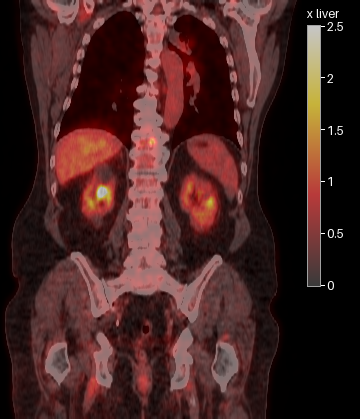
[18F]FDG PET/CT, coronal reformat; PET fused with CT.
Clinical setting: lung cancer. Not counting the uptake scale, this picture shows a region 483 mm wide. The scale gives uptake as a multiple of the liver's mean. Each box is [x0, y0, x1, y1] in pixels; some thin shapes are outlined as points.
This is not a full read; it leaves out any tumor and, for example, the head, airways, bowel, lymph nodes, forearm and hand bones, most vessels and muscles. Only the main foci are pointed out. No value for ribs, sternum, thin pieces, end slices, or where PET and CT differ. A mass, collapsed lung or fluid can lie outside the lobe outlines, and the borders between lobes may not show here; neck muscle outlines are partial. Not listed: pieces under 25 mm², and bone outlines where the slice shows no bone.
The plane lies in the back part of the trunk.
| Structure | Location | Uptake |
|---|---|---|
| right adrenal | [120, 153, 122, 158] | - |
| left kidney | [179, 172, 216, 230] | about 1.0 x liver |
| right kidney | [82, 166, 115, 224] | about 1.0 x liver |
| liver | [56, 128, 121, 183] | mean uptake on this slice 1.0 times the whole liver's mean |
| lower lobe of the left lung | [173, 50, 238, 146] and [169, 44, 174, 49] | about 0.2 x liver |
| lower lobe of the right lung | [58, 56, 143, 146] | about 0.3 x liver |
| upper lobe of the left lung | [174, 16, 226, 68] | about 0.3 x liver |
| upper lobe of the right lung | [82, 13, 143, 74] | about 0.2 x liver |
| spleen | [186, 134, 237, 199] | about 0.7 x liver |
| aorta | [162, 50, 183, 127] and [170, 38, 176, 43] | about 0.7 x liver |
| left gluteus maximus | [241, 328, 248, 352] | - |
| right gluteus maximus | [35, 316, 41, 327] | - |
| left gluteus medius | [205, 266, 248, 343] | about 0.2 x liver |
| right gluteus medius | [37, 256, 85, 343] | about 0.3 x liver |
| left psoas muscle | [164, 200, 179, 255] | about 0.2 x liver |
| right psoas muscle | [110, 197, 126, 252] | about 0.2 x liver |
| left iliac bone | outline 214,256 221,256 221,265 214,269 213,274 206,281 199,297 196,318 194,321 189,321 188,316 181,309 186,288 200,277 208,263 214,259 | about 0.3 x liver |
| left pelvic bone | [170, 328, 192, 390] | about 0.3 x liver |
| right iliac bone | outline 71,253 80,253 90,271 101,281 108,306 108,309 102,312 101,315 93,315 91,312 91,297 88,293 88,285 80,269 71,259 | about 0.4 x liver |
| right pelvic bone | [94, 335, 112, 387] | about 0.3 x liver |
| sacrum | [102, 269, 185, 305] | about 0.5 x liver |
| left clavicle | [219, 0, 227, 2] | - |
| left femur | [212, 341, 237, 393] | about 0.1 x liver |
| right femur | [45, 344, 69, 384] | about 0.2 x liver |
| left humerus | [242, 0, 271, 15] | about 0.2 x liver |
| right humerus | [47, 0, 74, 12] | about 0.3 x liver |
| left scapula | outline 228,0 241,0 248,13 259,16 253,41 253,49 259,66 259,83 256,88 253,105 248,105 247,102 250,93 250,66 246,41 244,40 240,22 232,18 231,15 224,15 224,3 227,3 | about 0.3 x liver |
| right scapula | [58, 0, 79, 24] and [83, 0, 93, 12] | about 0.4 x liver |
| vertebrae (parts of 17 levels) | [152, 0, 156, 2] and [160, 0, 165, 2] and [134, 0, 153, 12] and [163, 0, 182, 12] and [144, 13, 166, 30] and [147, 31, 162, 46] and [148, 47, 161, 62] and [150, 59, 157, 65] and [148, 75, 155, 80] and [143, 97, 155, 105] and [142, 106, 155, 121] and [136, 122, 161, 137] and [132, 138, 164, 152] and [132, 153, 165, 174] and [129, 175, 163, 193] and [129, 194, 161, 212] and [127, 213, 161, 234] and [128, 231, 159, 252] and [124, 253, 165, 271] | about 0.6 x liver |
| right ribs | [124, 0, 131, 5] and [136, 13, 143, 21] and [94, 19, 103, 27] and [83, 34, 89, 43] and [77, 50, 83, 58] and [73, 66, 79, 74] and [71, 78, 77, 90] and [63, 100, 69, 108] and [55, 125, 59, 137] and [50, 156, 54, 168] and [51, 181, 55, 196] | - |
| left ribs | [184, 3, 194, 12] and [167, 16, 175, 24] and [204, 19, 214, 27] and [220, 38, 226, 46] and [227, 56, 232, 65] and [230, 72, 236, 83] and [232, 91, 237, 102] and [234, 109, 239, 124] and [238, 131, 242, 146] and [242, 163, 246, 174] and [238, 191, 242, 202] | - |
Increased uptake in or close to the right kidney lies at [97, 188, 107, 196]; peak above the display maximum of 2.5 x liver.